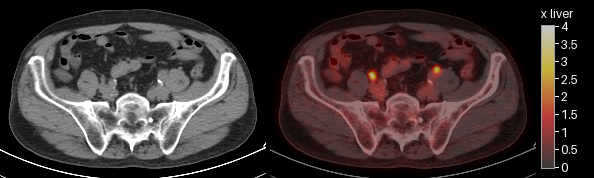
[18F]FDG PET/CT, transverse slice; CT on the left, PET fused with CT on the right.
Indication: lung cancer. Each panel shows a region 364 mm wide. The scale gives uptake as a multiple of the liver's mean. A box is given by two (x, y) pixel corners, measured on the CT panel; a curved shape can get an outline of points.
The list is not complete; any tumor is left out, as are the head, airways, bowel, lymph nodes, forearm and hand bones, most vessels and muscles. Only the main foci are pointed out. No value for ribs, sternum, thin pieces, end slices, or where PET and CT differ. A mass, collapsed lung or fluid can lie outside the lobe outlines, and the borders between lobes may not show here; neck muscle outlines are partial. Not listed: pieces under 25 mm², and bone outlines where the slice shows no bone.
The slice passes through the pelvis.
Left iliac artery at (158, 71)-(165, 82). The right iliac artery is at (109, 79)-(114, 85). The left iliac vein is at (152, 86)-(168, 99), mean uptake 0.7 times the liver's. The right iliac vein is at (99, 84)-(111, 94). Left deep back muscles (137, 144)-(158, 158): mean uptake 0.4 times the liver's. Right deep back muscles, (106, 141)-(126, 157), mean uptake 0.3 times the liver's. The left gluteus maximus is at (177, 129)-(226, 155), mean uptake 0.3 times the liver's. Right gluteus maximus, (39, 131)-(88, 157), mean uptake 0.3 times the liver's. The left gluteus medius is at outline (238, 74) (243, 77) (246, 85) (246, 101) (242, 112) (200, 132) (189, 136) (184, 135) (186, 126) (196, 115) (219, 104) (232, 92), mean uptake 0.2 times the liver's. Right gluteus medius (18, 89)-(77, 133): mean uptake 0.3 times the liver's. The left gluteus minimus is at (208, 89)-(228, 104). Right gluteus minimus at (28, 75)-(31, 81). Left iliopsoas (164, 65)-(219, 100): mean uptake 0.3 times the liver's. Right iliopsoas, (47, 71)-(98, 100), mean uptake 0.4 times the liver's. Left ilium, outline (224, 53) (234, 56) (228, 69) (225, 89) (219, 96) (202, 105) (190, 116) (174, 148) (166, 154) (160, 147) (159, 137) (168, 125) (168, 120) (175, 113) (176, 103) (198, 99) (213, 88) (220, 75) (221, 57), mean uptake 0.5 times the liver's. Right ilium, outline (35, 56) (43, 58) (44, 80) (52, 94) (66, 101) (88, 102) (90, 114) (98, 123) (106, 140) (101, 154) (96, 153) (90, 147) (82, 129) (70, 113) (36, 91) (34, 76) (28, 63), mean uptake 0.6 times the liver's. Sacrum, (89, 93)-(174, 149), mean uptake 0.6 times the liver's.
There is also increased uptake at (98, 72)-(105, 78) and (164, 66)-(169, 72) (brightest of these: peak above 4 times the liver's mean, the top of the scale), outside the named organs.